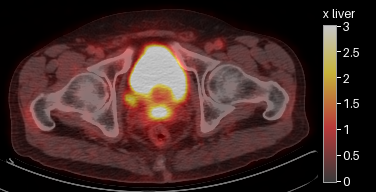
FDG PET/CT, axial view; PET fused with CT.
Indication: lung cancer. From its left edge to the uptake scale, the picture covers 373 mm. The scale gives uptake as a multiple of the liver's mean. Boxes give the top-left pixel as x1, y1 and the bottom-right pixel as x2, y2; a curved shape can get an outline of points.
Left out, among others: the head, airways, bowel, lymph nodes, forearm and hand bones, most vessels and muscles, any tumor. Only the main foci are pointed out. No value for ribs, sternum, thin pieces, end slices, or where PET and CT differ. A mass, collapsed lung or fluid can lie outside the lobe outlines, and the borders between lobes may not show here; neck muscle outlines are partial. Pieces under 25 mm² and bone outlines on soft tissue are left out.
Pelvic level.
[{"structure": "urinary bladder", "location": "x1=129 y1=45 x2=187 y2=106", "uptake": "peak above 3 times the liver's mean, the top of the scale"}, {"structure": "left femoral artery", "location": "x1=213 y1=40 x2=222 y2=49"}, {"structure": "right femoral artery", "location": "x1=87 y1=46 x2=94 y2=53"}, {"structure": "left femoral vein", "location": "x1=204 y1=43 x2=213 y2=51"}, {"structure": "right femoral vein", "location": "x1=94 y1=48 x2=104 y2=57"}, {"structure": "left gluteus maximus", "location": "x1=176 y1=121 x2=289 y2=169", "uptake": "mean uptake 0.3 times the liver's"}, {"structure": "right gluteus maximus", "location": "outline 31,131 129,155 139,160 145,171 134,172 121,167 50,154 30,141", "uptake": "mean uptake 0.3 times the liver's"}, {"structure": "right gluteus medius", "location": "x1=21 y1=90 x2=30 y2=106"}, {"structure": "left iliopsoas", "location": "x1=228 y1=45 x2=256 y2=72", "uptake": "mean uptake 0.3 times the liver's"}, {"structure": "right iliopsoas", "location": "x1=57 y1=51 x2=85 y2=67", "uptake": "mean uptake 0.4 times the liver's"}, {"structure": "left acetabulum, superior pubic ramus and ischium", "location": "outline 175,44 218,61 205,74 203,87 207,95 210,94 223,103 231,103 234,109 207,132 202,132 200,128 201,106 196,77 192,71 180,65", "uptake": "mean uptake 0.3 times the liver's"}, {"structure": "right hip bone around the acetabulum", "location": "outline 127,50 128,68 118,76 114,84 118,133 111,137 82,118 85,112 92,112 102,105 109,98 110,92 107,81 87,68 117,57", "uptake": "mean uptake 0.3 times the liver's"}, {"structure": "left femur", "location": "x1=207 y1=63 x2=288 y2=119", "uptake": "mean uptake 0.1 times the liver's"}, {"structure": "right femur", "location": "x1=30 y1=71 x2=107 y2=129", "uptake": "mean uptake 0.2 times the liver's"}]
Increased uptake in or close to the urinary bladder lies at x1=126 y1=96 x2=135 y2=102, x1=130 y1=45 x2=186 y2=101 and x1=149 y1=105 x2=169 y2=118; brightest of these: peak above 3 times the liver's mean, the top of the scale.